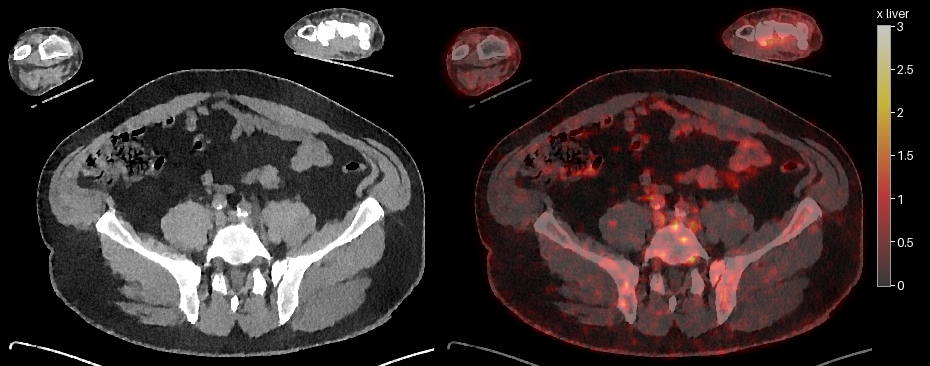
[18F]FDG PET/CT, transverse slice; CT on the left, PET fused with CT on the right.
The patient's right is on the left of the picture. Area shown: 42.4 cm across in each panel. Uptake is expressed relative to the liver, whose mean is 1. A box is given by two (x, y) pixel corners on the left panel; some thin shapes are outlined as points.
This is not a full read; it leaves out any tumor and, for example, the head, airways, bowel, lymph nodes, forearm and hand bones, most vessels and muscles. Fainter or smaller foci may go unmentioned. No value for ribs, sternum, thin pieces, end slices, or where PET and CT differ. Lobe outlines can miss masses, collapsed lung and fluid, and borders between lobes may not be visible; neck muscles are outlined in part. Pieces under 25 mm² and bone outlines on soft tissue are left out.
Pelvic level.
| Structure | Location | Uptake |
|---|---|---|
| left iliac artery | (238, 203)-(252, 215) | - |
| right iliac artery | (212, 193)-(226, 209) | - |
| left iliac vein | (228, 210)-(252, 225) | - |
| right common iliac vein | (213, 212)-(224, 226) | - |
| left paraspinal muscles | (242, 297)-(274, 331) | about 0.2 x liver |
| right paraspinal muscles | (202, 289)-(231, 332) | about 0.3 x liver |
| left gluteus maximus | (301, 280)-(366, 325) | about 0.2 x liver |
| right gluteus maximus | (121, 287)-(177, 323) | about 0.2 x liver |
| left gluteus medius | (302, 224)-(381, 292) | about 0.2 x liver |
| right gluteus medius | (101, 236)-(178, 300) | about 0.2 x liver |
| left iliopsoas muscle | (262, 203)-(358, 252) | about 0.2 x liver |
| right iliopsoas muscle | (130, 203)-(211, 255) | about 0.2 x liver |
| left iliac bone | outline (366, 197) (373, 197) (381, 205) (381, 216) (351, 241) (332, 248) (307, 266) (299, 283) (298, 305) (290, 317) (280, 323) (277, 289) (291, 258) (315, 254) (344, 234) | about 0.7 x liver |
| right iliac bone | outline (108, 209) (112, 209) (134, 242) (162, 257) (184, 260) (199, 300) (195, 325) (186, 319) (180, 308) (179, 285) (169, 270) (97, 230) (94, 225) (97, 218) | about 0.5 x liver |
| sacrum | (269, 260)-(287, 285) and (185, 260)-(201, 285) and (257, 277)-(267, 287) | - |
| vertebra | (210, 228)-(267, 265) and (216, 283)-(224, 293) and (254, 286)-(261, 293) | about 0.6 x liver |